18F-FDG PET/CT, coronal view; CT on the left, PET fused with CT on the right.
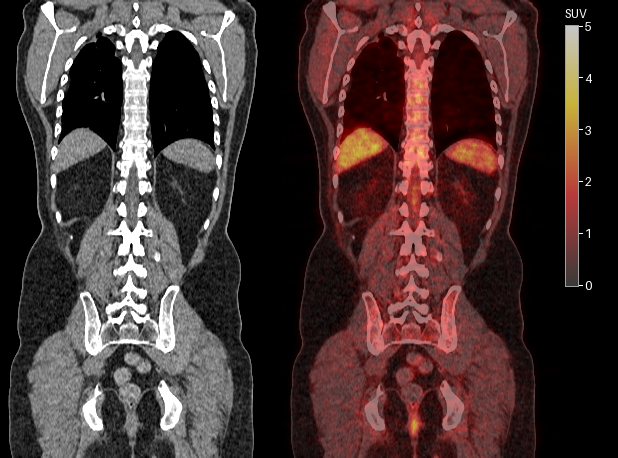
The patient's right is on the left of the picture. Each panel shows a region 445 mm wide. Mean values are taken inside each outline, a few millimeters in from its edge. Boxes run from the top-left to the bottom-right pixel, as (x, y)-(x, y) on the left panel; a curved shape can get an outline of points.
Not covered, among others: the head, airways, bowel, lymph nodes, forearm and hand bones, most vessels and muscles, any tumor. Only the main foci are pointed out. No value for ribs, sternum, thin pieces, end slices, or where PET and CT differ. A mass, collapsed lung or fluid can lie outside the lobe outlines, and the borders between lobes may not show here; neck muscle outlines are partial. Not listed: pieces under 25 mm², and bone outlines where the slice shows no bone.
The plane lies in the back part of the trunk.
On this slice:
- Liver: (55, 130)-(106, 170); SUVmean 2.8
- Left lower lobe: (149, 38)-(213, 155); SUVmean 0.4, well below the liver
- Right lower lobe: (60, 43)-(122, 149); SUVmean 0.6, well below the liver
- Left upper lobe: (165, 32)-(185, 40)
- Spleen: (162, 139)-(214, 172); SUVmean 2.2, below the liver
- Left deep back muscles: (137, 259)-(167, 294) and (139, 2)-(160, 29); SUVmean 0.9
- Right deep back muscles: (89, 246)-(122, 305) and (112, 4)-(132, 31); SUVmean 0.9
- Left gluteus maximus: (191, 338)-(230, 457); SUVmean 0.7
- Right gluteus maximus: (29, 332)-(80, 457); SUVmean 0.7
- Left gluteus medius: (174, 295)-(201, 354); SUVmean 0.7
- Right gluteus medius: (65, 300)-(84, 344); SUVmean 0.7
- Left ilium: (158, 285)-(178, 352); SUVmean 1.4
- Left hip bone: (158, 379)-(181, 429); SUVmean 0.8
- Right ilium: (79, 291)-(99, 354); SUVmean 1.3
- Right ischium: (82, 385)-(102, 429); SUVmean 0.7
- Sacrum: (98, 312)-(158, 350); SUVmean 1.2
- Left scapula: outline (225, 11) (231, 11) (233, 18) (225, 26) (219, 39) (223, 53) (226, 81) (224, 100) (225, 84) (222, 74) (222, 54) (219, 45) (215, 38) (205, 37) (198, 30) (206, 30) (206, 34) (212, 34) (213, 36) (217, 34); SUVmean 0.6
- Right scapula: outline (46, 2) (52, 4) (53, 20) (60, 30) (68, 30) (73, 26) (74, 29) (69, 33) (61, 33) (55, 39) (45, 75) (44, 100) (41, 102) (43, 79) (49, 53) (56, 35) (54, 26) (49, 22) (42, 10) (42, 6); SUVmean 0.7
- Vertebrae (parts of 17 levels): (134, 4)-(136, 10) and (133, 17)-(138, 27) and (115, 24)-(147, 40) and (148, 24)-(157, 35) and (125, 41)-(131, 52) and (141, 41)-(147, 52) and (125, 60)-(147, 76) and (125, 77)-(146, 93) and (123, 94)-(146, 108) and (123, 111)-(147, 125) and (123, 126)-(146, 142) and (122, 143)-(146, 160) and (121, 161)-(132, 175) and (135, 161)-(145, 177) and (120, 180)-(125, 194) and (139, 180)-(145, 192) and (117, 203)-(124, 215) and (137, 203)-(145, 215) and (108, 221)-(151, 254) and (117, 244)-(122, 254) and (139, 244)-(143, 254) and (155, 252)-(158, 260) and outline (130, 253) (133, 262) (143, 268) (141, 270) (141, 275) (137, 275) (132, 267) (126, 269) (124, 273) (118, 273) (119, 268) (125, 266) and (113, 268)-(116, 275) and (142, 268)-(145, 277) and outline (128, 276) (130, 276) (134, 287) (137, 289) (143, 289) (143, 294) (141, 296) (134, 290) (130, 290) (129, 292) (127, 290) (122, 290) (128, 279) and (142, 289)-(145, 297) and outline (127, 293) (135, 304) (143, 304) (145, 308) (143, 312) (137, 311) (132, 305) (128, 305) (127, 303) (123, 303) (114, 311) (109, 307) (109, 304) (124, 300); SUVmean 1.9
- Right ribs: (104, 26)-(114, 33) and (74, 38)-(84, 50) and (117, 41)-(122, 48) and (122, 56)-(125, 65) and (65, 58)-(71, 70) and (60, 75)-(66, 85) and (57, 90)-(63, 100) and (56, 107)-(61, 115) and (55, 126)-(59, 136) and (51, 146)-(56, 159) and (117, 161)-(119, 166) and (50, 175)-(54, 187) and (114, 184)-(118, 190) and (56, 212)-(59, 220)
- Left ribs: (158, 24)-(169, 31) and (183, 32)-(196, 44) and (150, 41)-(157, 48) and (146, 56)-(151, 67) and (203, 60)-(209, 72) and (208, 81)-(214, 93) and (211, 98)-(217, 108) and (213, 114)-(218, 125) and (214, 131)-(218, 144) and (147, 141)-(149, 147) and (217, 156)-(220, 168) and (147, 161)-(149, 168) and (146, 182)-(150, 190) and (214, 188)-(218, 200) and (205, 220)-(208, 228)